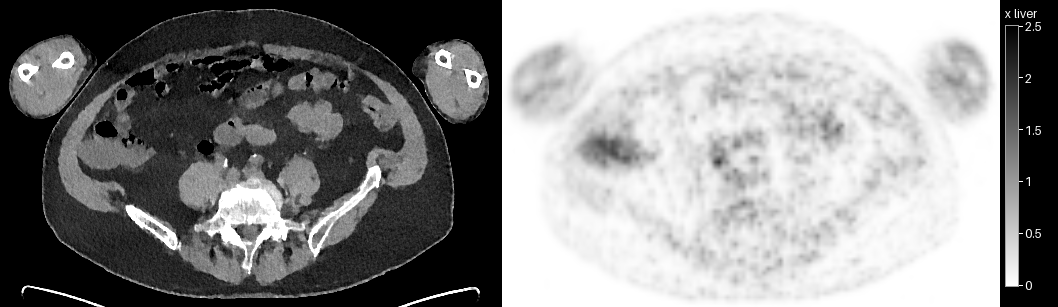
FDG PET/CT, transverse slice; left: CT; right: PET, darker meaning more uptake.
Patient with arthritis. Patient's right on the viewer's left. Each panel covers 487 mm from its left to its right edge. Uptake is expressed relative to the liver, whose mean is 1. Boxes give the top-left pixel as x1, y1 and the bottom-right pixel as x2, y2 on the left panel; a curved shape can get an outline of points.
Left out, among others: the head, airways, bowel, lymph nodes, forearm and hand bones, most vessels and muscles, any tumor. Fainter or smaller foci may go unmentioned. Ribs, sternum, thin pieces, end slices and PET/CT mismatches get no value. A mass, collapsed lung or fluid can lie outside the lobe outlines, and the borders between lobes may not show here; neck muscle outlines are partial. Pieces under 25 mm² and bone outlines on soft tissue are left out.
Level of the iliac crests.
| Structure | Location | Uptake |
|---|---|---|
| left common iliac artery | x1=250 y1=154 x2=263 y2=166 | - |
| right iliac artery | x1=216 y1=154 x2=227 y2=170 | - |
| left common iliac vein | x1=244 y1=165 x2=263 y2=178 | - |
| right common iliac vein | x1=225 y1=168 x2=238 y2=183 | - |
| left deep back muscles | x1=256 y1=245 x2=309 y2=280 | mean uptake 0.4 times the liver's |
| right deep back muscles | x1=184 y1=239 x2=241 y2=280 | mean uptake 0.4 times the liver's |
| left gluteus medius | outline 370,193 375,193 375,204 352,233 336,243 325,243 334,225 | mean uptake 0.3 times the liver's |
| left psoas | x1=280 y1=159 x2=316 y2=203 | mean uptake 0.3 times the liver's |
| right psoas | x1=182 y1=164 x2=219 y2=206 | mean uptake 0.3 times the liver's |
| left ilium | outline 374,164 379,164 382,170 379,185 331,225 317,254 311,254 308,235 312,227 360,191 | mean uptake 0.5 times the liver's |
| right ilium | outline 122,199 176,233 181,249 171,251 158,235 132,220 123,208 | mean uptake 0.4 times the liver's |
| vertebra | outline 237,187 270,193 281,218 303,224 303,229 292,229 285,235 266,238 254,253 250,274 243,267 243,250 222,241 219,229 195,229 195,225 207,221 217,212 223,193 | mean uptake 0.6 times the liver's |